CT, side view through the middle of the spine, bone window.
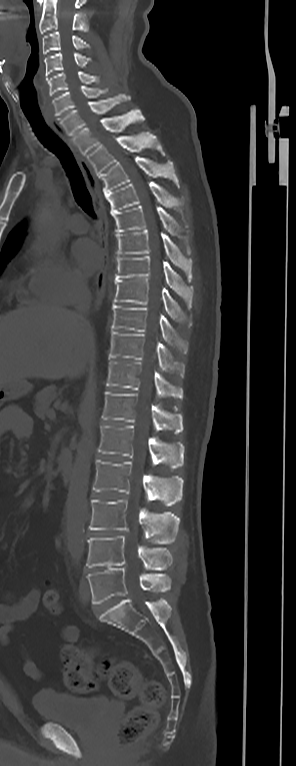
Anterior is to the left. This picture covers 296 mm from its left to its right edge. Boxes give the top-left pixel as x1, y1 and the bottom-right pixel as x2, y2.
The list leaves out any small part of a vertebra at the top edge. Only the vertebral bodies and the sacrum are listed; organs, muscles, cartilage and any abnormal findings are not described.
Vertebral levels from the top down:
C2: x1=39 y1=0 x2=58 y2=29 (only partly shown)
C3: x1=42 y1=30 x2=61 y2=48
C4: x1=45 y1=54 x2=62 y2=69
C5: x1=49 y1=72 x2=66 y2=89
C6: x1=54 y1=92 x2=72 y2=111
C7: x1=62 y1=110 x2=83 y2=131
T1: x1=73 y1=128 x2=94 y2=150
T2: x1=89 y1=144 x2=111 y2=168
T3: x1=104 y1=163 x2=127 y2=187
T4: x1=107 y1=185 x2=138 y2=209
T5: x1=115 y1=206 x2=145 y2=227
T6: x1=118 y1=230 x2=148 y2=251
T7: x1=118 y1=256 x2=150 y2=275
T8: x1=116 y1=279 x2=148 y2=301
T9: x1=113 y1=306 x2=147 y2=329
T10: x1=110 y1=332 x2=145 y2=357
T11: x1=107 y1=360 x2=142 y2=386
T12: x1=104 y1=392 x2=137 y2=419
L1: x1=100 y1=426 x2=134 y2=453
L2: x1=94 y1=461 x2=131 y2=490
L3: x1=91 y1=498 x2=126 y2=527
L4: x1=88 y1=535 x2=125 y2=564
L5: x1=89 y1=568 x2=126 y2=601
Sacrum and coccyx: x1=99 y1=598 x2=190 y2=749